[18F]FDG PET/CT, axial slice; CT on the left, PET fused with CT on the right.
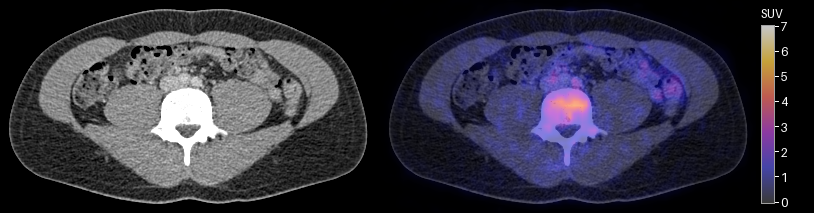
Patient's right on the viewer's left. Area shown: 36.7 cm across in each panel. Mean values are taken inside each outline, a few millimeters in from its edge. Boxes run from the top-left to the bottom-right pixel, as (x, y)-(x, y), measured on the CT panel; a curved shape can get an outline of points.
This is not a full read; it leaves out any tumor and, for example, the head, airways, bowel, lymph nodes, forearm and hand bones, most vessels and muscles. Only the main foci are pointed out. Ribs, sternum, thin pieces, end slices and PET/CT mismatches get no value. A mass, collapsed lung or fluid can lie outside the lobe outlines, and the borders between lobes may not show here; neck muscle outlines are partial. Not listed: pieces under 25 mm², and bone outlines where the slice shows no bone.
Abdominal level.
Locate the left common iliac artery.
At (192, 76)-(202, 86).
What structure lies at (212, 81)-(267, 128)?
Left psoas muscle, mean SUV 0.7.
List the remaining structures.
Right common iliac artery: (178, 73)-(188, 81)
Right paraspinal muscles: (115, 138)-(182, 183); mean SUV 0.8
Left paraspinal muscles: (192, 136)-(261, 183); mean SUV 0.6
Right psoas muscle: (105, 84)-(161, 126); mean SUV 0.8
Vertebra: (152, 89)-(224, 165); mean SUV 3.2